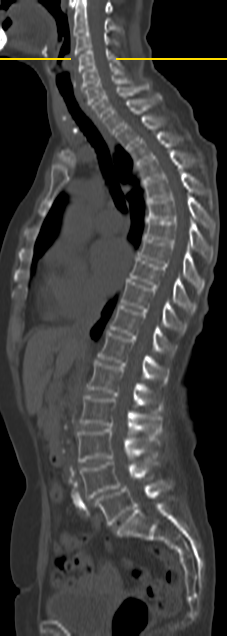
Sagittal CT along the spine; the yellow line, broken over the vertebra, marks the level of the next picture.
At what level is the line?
Level: C4.
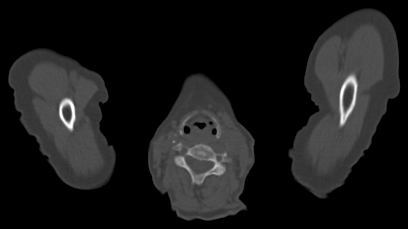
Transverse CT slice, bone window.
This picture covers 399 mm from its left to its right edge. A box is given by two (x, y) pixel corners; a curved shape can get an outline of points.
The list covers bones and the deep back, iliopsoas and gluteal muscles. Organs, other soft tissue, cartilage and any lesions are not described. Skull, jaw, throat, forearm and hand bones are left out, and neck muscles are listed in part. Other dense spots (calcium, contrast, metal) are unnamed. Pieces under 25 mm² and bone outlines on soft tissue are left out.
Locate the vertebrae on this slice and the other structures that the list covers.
Structures:
- C4 vertebra: outline (196, 144) (209, 146) (216, 154) (226, 152) (230, 158) (229, 162) (221, 163) (224, 166) (221, 174) (208, 174) (201, 183) (193, 182) (190, 172) (174, 160) (184, 158) (194, 174) (204, 174) (212, 169) (212, 160) (187, 154) (187, 147) and (173, 143)-(184, 151)
- Left humerus: (339, 73)-(357, 126)
- Right humerus: (59, 97)-(75, 131)